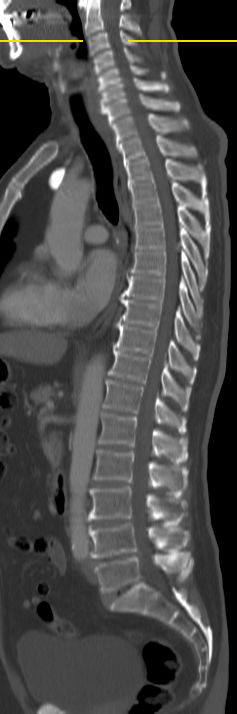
Sagittal CT along the spine; the yellow line, broken over the vertebra, marks the level of the next picture.
Level: C3.
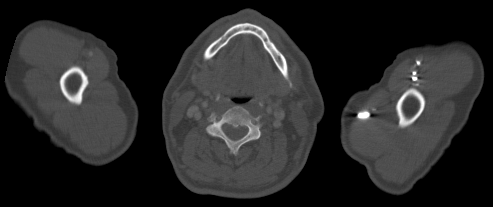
Axial CT, bone window.
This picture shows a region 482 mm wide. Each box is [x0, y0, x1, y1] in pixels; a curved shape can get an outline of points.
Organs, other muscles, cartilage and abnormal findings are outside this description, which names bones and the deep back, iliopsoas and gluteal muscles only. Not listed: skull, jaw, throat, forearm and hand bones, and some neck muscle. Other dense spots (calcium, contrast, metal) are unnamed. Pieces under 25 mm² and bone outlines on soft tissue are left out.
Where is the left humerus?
At [396, 84, 425, 127].
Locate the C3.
At [206, 107, 260, 155].
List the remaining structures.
Right humerus: [59, 65, 88, 104]